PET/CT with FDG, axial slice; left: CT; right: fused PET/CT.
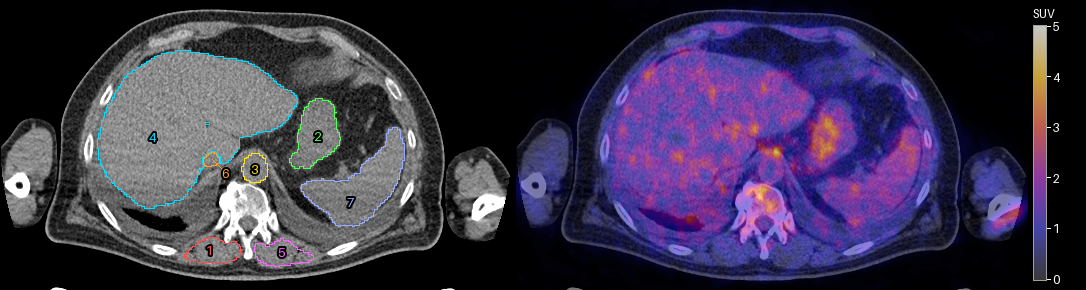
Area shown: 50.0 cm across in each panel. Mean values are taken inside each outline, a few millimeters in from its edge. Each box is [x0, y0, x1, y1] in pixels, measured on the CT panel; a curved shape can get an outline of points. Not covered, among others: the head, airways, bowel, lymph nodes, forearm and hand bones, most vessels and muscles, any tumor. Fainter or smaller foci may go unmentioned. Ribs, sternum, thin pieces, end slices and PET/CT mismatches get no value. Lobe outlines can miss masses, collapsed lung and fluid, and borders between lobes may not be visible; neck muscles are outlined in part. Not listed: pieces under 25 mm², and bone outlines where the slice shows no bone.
Level of the lung bases and upper abdomen.
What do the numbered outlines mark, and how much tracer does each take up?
1: right deep back muscles, SUVmean 0.9
2: stomach, SUVmean 2.3
3: aorta, SUVmean 1.6
4: liver, SUVmean 1.7
5: left deep back muscles, SUVmean 0.8
6: inferior vena cava
7: spleen, SUVmean 1.8
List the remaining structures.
Right lower lobe: [124, 209, 185, 230]
Portal and splenic vein: [340, 164, 347, 176]
Left humerus: [472, 194, 503, 220]; SUVmean 0.7
Right humerus: [5, 172, 29, 197]; SUVmean 0.5
Vertebrae (parts of two levels): [220, 183, 270, 243] and [243, 237, 251, 259]; SUVmean 2.4
Right ribs: [101, 86, 111, 103] and [84, 133, 93, 159] and [98, 201, 119, 229] and [216, 213, 228, 228] and [152, 244, 174, 254]
Left ribs: [388, 82, 400, 99] and [408, 129, 414, 145] and [401, 181, 413, 205] and [268, 213, 278, 229] and [328, 241, 357, 254]